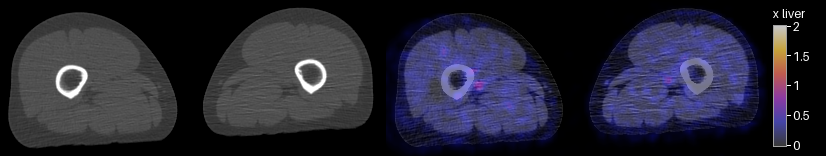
[18F]FDG PET/CT, axial view (bone window); left: CT; right: fused PET/CT.
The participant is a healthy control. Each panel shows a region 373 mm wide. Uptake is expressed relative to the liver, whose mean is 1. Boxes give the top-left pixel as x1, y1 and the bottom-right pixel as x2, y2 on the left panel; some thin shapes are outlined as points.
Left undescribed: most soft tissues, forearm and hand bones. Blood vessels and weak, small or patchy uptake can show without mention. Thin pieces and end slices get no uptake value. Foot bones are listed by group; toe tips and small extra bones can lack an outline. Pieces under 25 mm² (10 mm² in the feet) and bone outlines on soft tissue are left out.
The slice passes through the thighs.
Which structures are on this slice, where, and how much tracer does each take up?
| Structure | Location | Uptake |
|---|---|---|
| left femur | x1=294 y1=57 x2=327 y2=94 | mean uptake 0.2 times the liver's |
| right femur | x1=55 y1=63 x2=88 y2=99 | mean uptake 0.2 times the liver's |